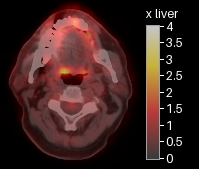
PET/CT with FDG, axial slice; PET fused with CT.
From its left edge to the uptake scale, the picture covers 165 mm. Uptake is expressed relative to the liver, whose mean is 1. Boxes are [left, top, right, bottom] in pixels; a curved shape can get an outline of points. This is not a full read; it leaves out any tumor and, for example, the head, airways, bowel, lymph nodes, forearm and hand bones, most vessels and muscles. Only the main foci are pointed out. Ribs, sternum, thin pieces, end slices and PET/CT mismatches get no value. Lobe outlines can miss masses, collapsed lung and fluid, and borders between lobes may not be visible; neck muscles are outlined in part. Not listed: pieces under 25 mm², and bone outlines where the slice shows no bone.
Level of the upper cervical spine.
On this slice:
Cervical vertebrae (parts of two levels): [67, 87, 78, 92] and outline 65,90 72,98 80,93 82,101 60,100 58,105 50,108 48,105 49,101 58,101 59,95 and outline 94,98 98,100 93,104 95,109 80,117 74,124 74,130 67,130 63,117 53,109 58,106 67,115 74,115 84,106 93,104
There is a focus of increased uptake at the level of the upper neck, near the midline, in front of the spine (up to 2.6 x liver), at [57, 66, 72, 76]. A focus of increased uptake lies at the level of the upper neck, over 4 cm in front of the spine, at [70, 18, 92, 44]; up to 2.0 x liver. There is a focus of increased uptake at the level of the upper neck, left of the midline, in front of the spine (up to 1.9 x liver), at [77, 69, 88, 76].